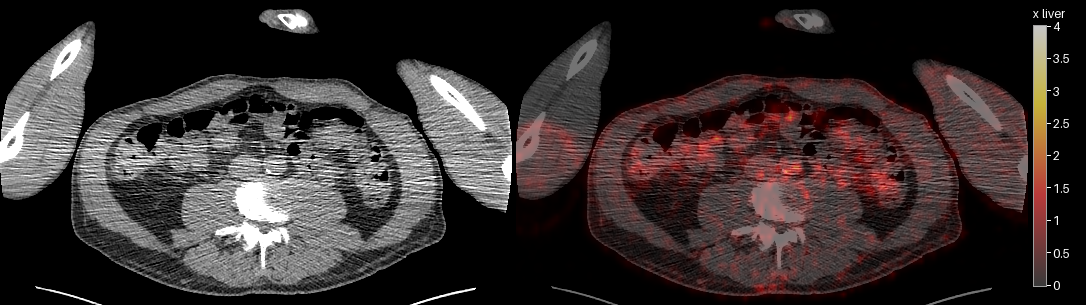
FDG PET/CT, transverse slice; CT on the left, PET fused with CT on the right.
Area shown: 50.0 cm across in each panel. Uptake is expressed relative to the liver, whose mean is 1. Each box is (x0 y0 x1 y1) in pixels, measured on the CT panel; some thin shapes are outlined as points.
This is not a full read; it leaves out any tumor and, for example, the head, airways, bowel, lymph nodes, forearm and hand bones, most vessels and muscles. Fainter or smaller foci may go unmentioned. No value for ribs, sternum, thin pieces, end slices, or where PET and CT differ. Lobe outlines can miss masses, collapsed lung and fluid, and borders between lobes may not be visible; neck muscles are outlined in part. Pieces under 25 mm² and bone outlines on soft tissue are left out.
Abdominal level.
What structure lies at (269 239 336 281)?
Left paraspinal muscles, about 0.2 x liver.
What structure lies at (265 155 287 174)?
Aorta, about 1.1 x liver.
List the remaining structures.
IVC: (230 157 260 177); about 0.6 x liver
Right psoas muscle: (183 182 231 231); about 0.2 x liver
Vertebrae (parts of three levels): (237 182 287 221) and outline 244,224 263,235 279,233 279,241 271,240 265,246 263,266 259,240 248,241 243,232 239,233 239,237 237,232 217,234 218,230 226,227 240,227 and (280 229 288 241) and (249 241 253 248)
Left psoas muscle: (295 179 342 228); about 0.2 x liver
Right paraspinal muscles: (188 241 259 285); about 0.2 x liver